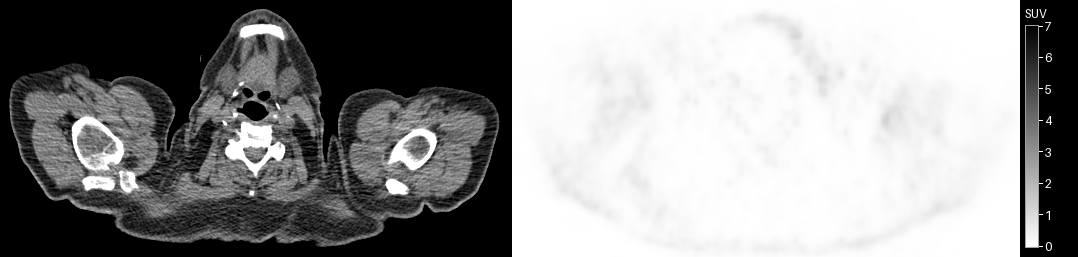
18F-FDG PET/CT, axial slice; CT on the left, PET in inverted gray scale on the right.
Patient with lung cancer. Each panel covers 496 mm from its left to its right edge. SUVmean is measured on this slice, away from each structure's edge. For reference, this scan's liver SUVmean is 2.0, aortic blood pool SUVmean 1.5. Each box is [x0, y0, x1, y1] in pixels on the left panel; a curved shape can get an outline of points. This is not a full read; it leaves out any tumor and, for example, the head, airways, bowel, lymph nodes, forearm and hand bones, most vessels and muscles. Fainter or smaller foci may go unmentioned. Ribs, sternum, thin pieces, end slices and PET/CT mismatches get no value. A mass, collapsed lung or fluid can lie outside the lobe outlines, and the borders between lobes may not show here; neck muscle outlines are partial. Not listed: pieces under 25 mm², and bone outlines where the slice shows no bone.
Level of the middle cervical spine.
The left deep back muscles (part) are at [263, 171, 278, 187]. Right deep back muscles (part): [217, 171, 238, 187]. Right clavicle: [120, 171, 137, 191]. The left humerus is at [384, 128, 436, 170], SUVmean 0.2. Right humerus [72, 116, 123, 172]: SUVmean 0.2. Left scapula at [386, 179, 407, 193]. Right scapula, [83, 168, 115, 189], SUVmean 0.2. Cervical vertebrae (parts of two levels) [242, 123, 270, 136] and outline 242,126 246,136 256,141 264,141 270,131 266,147 242,146 242,153 251,163 261,161 277,141 284,146 282,156 279,159 268,157 256,174 244,160 228,156 225,153 228,141 240,140 237,132 242,133: SUVmean 0.1.